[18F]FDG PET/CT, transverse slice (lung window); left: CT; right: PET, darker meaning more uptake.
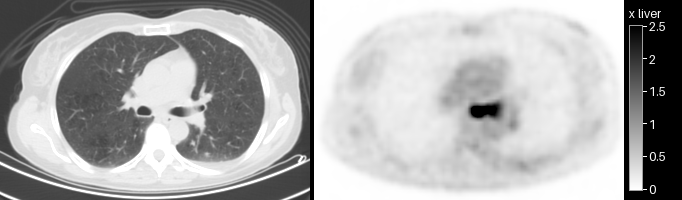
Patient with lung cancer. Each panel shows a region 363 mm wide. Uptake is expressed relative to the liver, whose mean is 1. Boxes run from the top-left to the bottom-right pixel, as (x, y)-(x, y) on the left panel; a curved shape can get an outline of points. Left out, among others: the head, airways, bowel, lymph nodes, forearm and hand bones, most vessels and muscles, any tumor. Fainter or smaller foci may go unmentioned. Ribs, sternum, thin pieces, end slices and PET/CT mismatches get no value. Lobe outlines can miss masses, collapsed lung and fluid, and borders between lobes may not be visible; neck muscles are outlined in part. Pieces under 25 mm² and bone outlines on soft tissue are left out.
The slice passes through the chest.
Left lower lobe, (175, 118)-(260, 164), mean uptake 0.3 times the liver's. The right lower lobe is at (70, 116)-(153, 168), mean uptake 0.3 times the liver's. Left upper lobe (170, 29)-(264, 120): mean uptake 0.2 times the liver's. The right upper lobe is at (55, 32)-(177, 145), mean uptake 0.2 times the liver's. Aorta (143, 62)-(168, 85) and (169, 120)-(187, 140): mean uptake 0.8 times the liver's. Pulmonary artery (137, 60)-(193, 105) and (196, 115)-(202, 123): mean uptake 0.8 times the liver's. Left deep back muscles, (163, 167)-(191, 181), mean uptake 0.5 times the liver's. Right deep back muscles (128, 166)-(155, 181): mean uptake 0.4 times the liver's. The left scapula is at (264, 115)-(287, 142). The right scapula is at (31, 124)-(70, 161). Sternum at (144, 24)-(169, 35). Vertebrae (parts of two levels): (147, 125)-(166, 144) and outline (164, 133) (168, 136) (169, 153) (182, 170) (175, 168) (171, 162) (157, 165) (145, 160) (152, 137) (155, 142) (160, 142) (164, 138) and (153, 165)-(164, 175). Right ribs: (57, 53)-(73, 80) and (51, 109)-(59, 134) and outline (144, 146) (146, 147) (146, 153) (134, 165) (125, 170) (112, 171) (132, 160) (139, 154) and (71, 153)-(91, 171). Left ribs: (221, 34)-(242, 46) and (261, 73)-(269, 98) and (244, 124)-(266, 159) and outline (172, 146) (189, 162) (218, 173) (204, 174) (191, 170) (170, 152).
There is a focus of increased uptake in the chest, left of the midline, next to the pulmonary artery (peak above 2.5 times the liver's mean, the top of the scale), at (155, 102)-(188, 118).